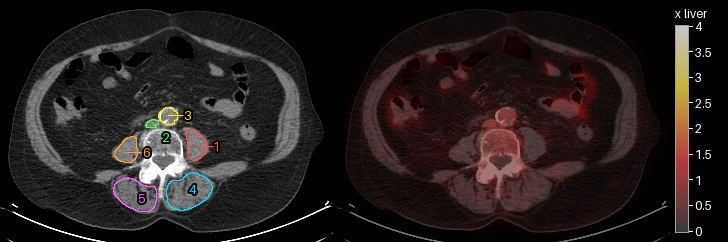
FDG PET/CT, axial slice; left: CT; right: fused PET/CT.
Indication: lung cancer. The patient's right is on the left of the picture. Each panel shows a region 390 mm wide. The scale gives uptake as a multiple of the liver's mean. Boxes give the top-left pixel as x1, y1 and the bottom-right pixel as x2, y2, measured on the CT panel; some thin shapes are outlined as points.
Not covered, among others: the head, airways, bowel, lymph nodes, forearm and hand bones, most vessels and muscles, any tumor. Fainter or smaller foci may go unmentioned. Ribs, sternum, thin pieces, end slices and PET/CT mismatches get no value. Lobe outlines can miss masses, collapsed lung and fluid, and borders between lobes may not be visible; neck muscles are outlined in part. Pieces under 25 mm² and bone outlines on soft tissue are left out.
Abdominal level.
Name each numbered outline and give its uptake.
1: left psoas, mean uptake 0.2 times the liver's
2: inferior vena cava
3: aorta, mean uptake 0.8 times the liver's
4: left deep back muscles, mean uptake 0.3 times the liver's
5: right deep back muscles, mean uptake 0.3 times the liver's
6: right psoas, mean uptake 0.3 times the liver's
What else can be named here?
Vertebrae (parts of two levels): outline 156,129 170,130 177,134 181,141 182,158 188,166 180,172 166,172 161,196 161,178 155,169 143,176 146,182 139,177 139,165 130,167 144,159 144,139 and x1=147 y1=170 x2=156 y2=182 and x1=167 y1=171 x2=174 y2=175; mean uptake 0.7 times the liver's